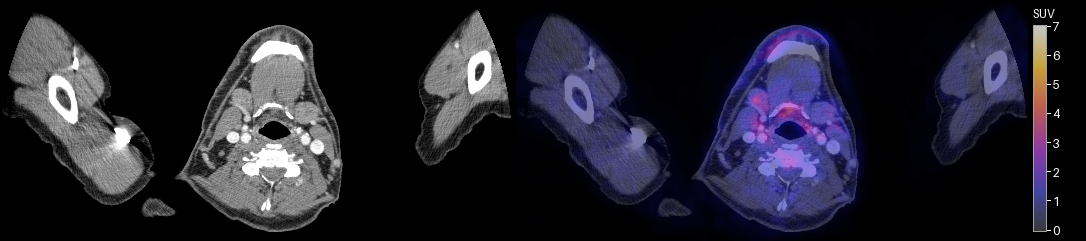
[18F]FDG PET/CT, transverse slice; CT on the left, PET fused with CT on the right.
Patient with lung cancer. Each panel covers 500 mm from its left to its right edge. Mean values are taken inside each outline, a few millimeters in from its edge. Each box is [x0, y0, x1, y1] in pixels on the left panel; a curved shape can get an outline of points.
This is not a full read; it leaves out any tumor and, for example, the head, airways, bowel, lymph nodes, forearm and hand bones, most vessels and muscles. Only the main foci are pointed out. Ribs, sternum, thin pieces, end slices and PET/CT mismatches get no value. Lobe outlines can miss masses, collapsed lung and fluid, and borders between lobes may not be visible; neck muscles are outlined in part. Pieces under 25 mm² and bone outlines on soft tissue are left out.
Level of the middle cervical spine.
Left paraspinal muscles (part), [277, 184, 294, 203], mean SUV 0.9. Right paraspinal muscles (part) at [240, 185, 256, 201]. Left humerus, [468, 50, 490, 94], mean SUV 0.8. Right humerus, [49, 75, 77, 124], mean SUV 0.8. Cervical vertebrae (parts of three levels) [268, 144, 280, 148] and [243, 149, 302, 175] and [261, 202, 270, 209]: mean SUV 2.2.
Focal uptake at the level of the middle of the neck, near the midline, in front of the spine, at [266, 106, 279, 115]: SUV up to 3.6 here.